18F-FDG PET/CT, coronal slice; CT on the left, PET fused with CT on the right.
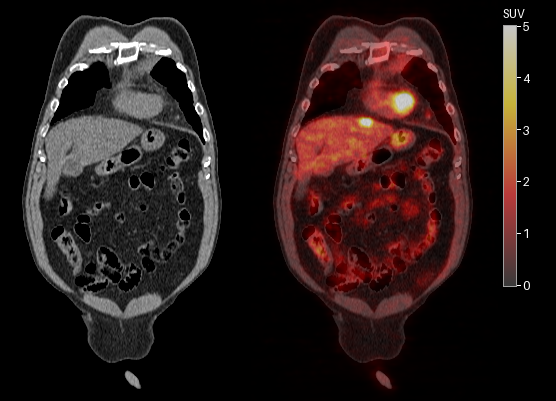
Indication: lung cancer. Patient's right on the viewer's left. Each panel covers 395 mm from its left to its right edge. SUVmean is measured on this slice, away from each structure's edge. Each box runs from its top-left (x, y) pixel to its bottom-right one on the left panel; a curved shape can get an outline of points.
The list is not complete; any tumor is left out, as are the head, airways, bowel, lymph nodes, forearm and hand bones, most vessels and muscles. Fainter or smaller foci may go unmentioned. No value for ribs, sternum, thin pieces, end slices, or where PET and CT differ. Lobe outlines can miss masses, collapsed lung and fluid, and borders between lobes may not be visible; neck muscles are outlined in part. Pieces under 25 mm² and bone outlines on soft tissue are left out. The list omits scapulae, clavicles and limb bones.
The plane lies in the front part of the trunk.
| Structure | Location | Uptake |
|---|---|---|
| gallbladder | (65, 159) to (82, 175) | SUVmean 1.8, similar to the liver |
| liver | (45, 114) to (143, 200) | SUVmean 1.9 |
| right middle lobe | outline (98, 75) (110, 75) (110, 83) (100, 81) (94, 86) (92, 100) (87, 104) (75, 106) (72, 110) (65, 111) (50, 121) (50, 116) (55, 111) (57, 99) (60, 98) (60, 92) (65, 82) (84, 81) | SUVmean 0.3, well below the liver |
| left upper lobe | outline (164, 54) (173, 56) (178, 66) (184, 69) (186, 78) (189, 79) (191, 93) (193, 94) (193, 106) (199, 111) (204, 140) (202, 140) (197, 129) (192, 126) (190, 120) (187, 119) (185, 109) (179, 104) (177, 96) (167, 87) (167, 82) (154, 76) (154, 66) (157, 65) (157, 62) | SUVmean 0.5, well below the liver |
| right upper lobe | (67, 56) to (110, 81) | - |
| stomach | (93, 144) to (140, 175) and (141, 127) to (166, 149) | SUVmean 1.5, below the liver |
| myocardium | (149, 96) to (162, 113) | above SUV 5, the top of the scale |
| right ventricle | (114, 90) to (152, 117) | SUVmean 2.0, similar to the liver |
| sternum | (117, 41) to (138, 63) | - |
| right ribs | (90, 47) to (96, 51) and (70, 64) to (86, 70) and (58, 79) to (67, 87) and (51, 99) to (58, 111) and (40, 126) to (47, 136) and (37, 152) to (45, 160) | - |
| left ribs | (158, 51) to (170, 55) and (176, 64) to (184, 72) and (187, 81) to (193, 91) and (195, 103) to (201, 115) and (204, 129) to (208, 141) | - |